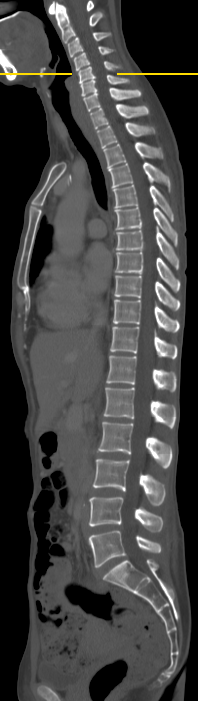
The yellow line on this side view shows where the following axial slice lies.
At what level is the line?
The slice is at C5.
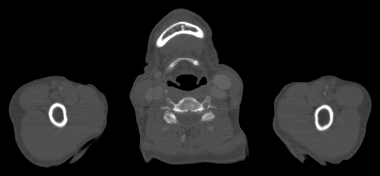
Axial CT, bone window.
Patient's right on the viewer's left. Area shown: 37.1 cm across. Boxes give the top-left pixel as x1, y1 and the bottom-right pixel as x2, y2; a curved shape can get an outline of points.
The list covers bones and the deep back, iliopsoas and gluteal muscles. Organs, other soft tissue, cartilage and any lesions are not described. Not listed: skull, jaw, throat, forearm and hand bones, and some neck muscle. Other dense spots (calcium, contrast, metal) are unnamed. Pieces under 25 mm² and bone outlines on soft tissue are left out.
C5 vertebra at x1=162 y1=96 x2=215 y2=112 and x1=163 y1=117 x2=175 y2=122. Part of C6 at x1=163 y1=110 x2=176 y2=119 and x1=202 y1=111 x2=213 y2=118. Left humerus at x1=314 y1=104 x2=333 y2=132. Right humerus: x1=48 y1=102 x2=67 y2=128.